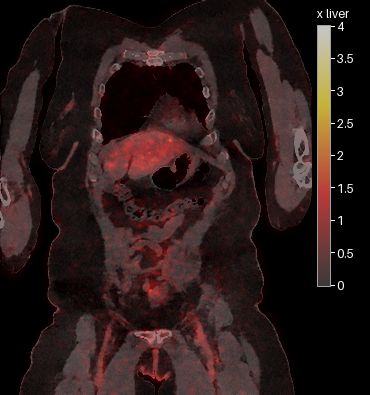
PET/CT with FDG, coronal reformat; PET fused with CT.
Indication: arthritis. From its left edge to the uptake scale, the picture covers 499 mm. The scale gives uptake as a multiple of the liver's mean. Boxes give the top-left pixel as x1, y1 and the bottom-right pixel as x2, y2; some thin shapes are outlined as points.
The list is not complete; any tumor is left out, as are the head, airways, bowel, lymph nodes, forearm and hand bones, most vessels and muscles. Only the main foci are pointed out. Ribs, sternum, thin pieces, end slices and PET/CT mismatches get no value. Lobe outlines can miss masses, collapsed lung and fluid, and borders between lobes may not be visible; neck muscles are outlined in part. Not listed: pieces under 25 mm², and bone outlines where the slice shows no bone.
The plane lies in the front part of the trunk.
Anatomy and uptake:
- Gallbladder: x1=105 y1=179 x2=111 y2=190
- Liver: x1=103 y1=130 x2=188 y2=179; here 1.0 times the whole liver's mean
- Middle lobe of the right lung: x1=100 y1=92 x2=156 y2=140; about 0.1 x liver
- Upper lobe of the left lung: x1=154 y1=62 x2=209 y2=121; about 0.1 x liver
- Upper lobe of the right lung: x1=105 y1=62 x2=163 y2=94; about 0.1 x liver
- Stomach with its contents: x1=149 y1=150 x2=198 y2=189; about 0.2 x liver
- Right ventricle: x1=165 y1=114 x2=187 y2=129
- Left femoral artery: x1=195 y1=319 x2=203 y2=335
- Right femoral artery: x1=105 y1=322 x2=111 y2=338
- Left iliopsoas muscle: x1=209 y1=305 x2=212 y2=324
- Left pubic bone near the pubic tubercle: x1=156 y1=329 x2=171 y2=343; about 0.7 x liver
- Right pubic bone near the pubic tubercle: x1=135 y1=330 x2=154 y2=343; about 0.7 x liver
- Left humerus: x1=292 y1=126 x2=308 y2=173; about 0.2 x liver
- Sternum: x1=144 y1=50 x2=163 y2=65
- Right ribs: x1=112 y1=64 x2=117 y2=66 and x1=98 y1=84 x2=103 y2=93 and x1=94 y1=107 x2=99 y2=115 and x1=93 y1=129 x2=100 y2=138
- Left ribs: x1=196 y1=67 x2=203 y2=74 and x1=204 y1=87 x2=208 y2=96 and x1=206 y1=110 x2=213 y2=119 and x1=208 y1=132 x2=215 y2=141 and x1=220 y1=151 x2=228 y2=158